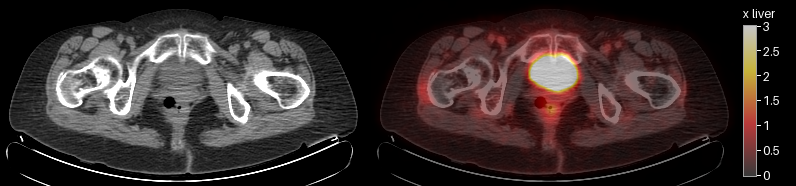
FDG PET/CT, transverse slice; left: CT; right: fused PET/CT.
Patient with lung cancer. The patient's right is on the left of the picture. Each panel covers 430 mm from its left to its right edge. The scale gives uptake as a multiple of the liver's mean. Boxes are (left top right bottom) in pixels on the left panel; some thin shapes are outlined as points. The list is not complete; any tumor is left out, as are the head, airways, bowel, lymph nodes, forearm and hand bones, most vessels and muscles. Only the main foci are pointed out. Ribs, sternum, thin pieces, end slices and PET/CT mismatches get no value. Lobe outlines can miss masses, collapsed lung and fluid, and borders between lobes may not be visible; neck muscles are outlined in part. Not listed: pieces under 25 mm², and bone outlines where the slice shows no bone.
Pelvis.
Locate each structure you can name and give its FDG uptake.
Outlined structures:
Bladder: (160 59 201 82); peak above the display maximum of 3 x liver
Right femoral artery: (118 35 123 41)
Left femoral vein: (230 46 235 51)
Right femoral vein: (127 38 134 47)
Left gluteus maximus: (203 109 311 147); about 0.2 x liver
Right gluteus maximus: (50 107 159 147); about 0.3 x liver
Left iliopsoas muscle: (249 50 271 66); about 0.2 x liver
Right iliopsoas muscle: (97 40 118 53); about 0.3 x liver
Left pubis: (183 34 213 64)
Left ischium: (227 84 249 123); about 0.3 x liver
Right acetabulum and ischium: (106 65 135 114); about 0.4 x liver
Right pubis: (140 34 181 62)
Left femur: (255 70 309 108); about 0.1 x liver
Right femur: (56 56 121 107); about 0.2 x liver